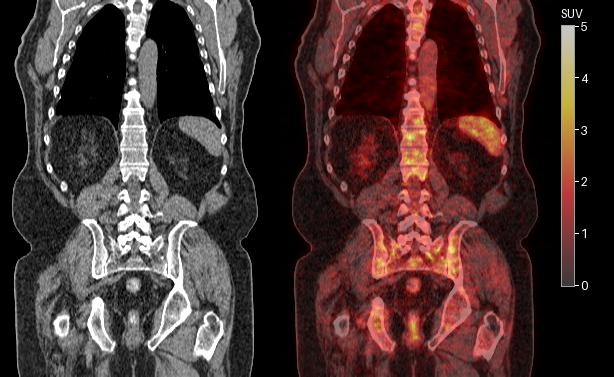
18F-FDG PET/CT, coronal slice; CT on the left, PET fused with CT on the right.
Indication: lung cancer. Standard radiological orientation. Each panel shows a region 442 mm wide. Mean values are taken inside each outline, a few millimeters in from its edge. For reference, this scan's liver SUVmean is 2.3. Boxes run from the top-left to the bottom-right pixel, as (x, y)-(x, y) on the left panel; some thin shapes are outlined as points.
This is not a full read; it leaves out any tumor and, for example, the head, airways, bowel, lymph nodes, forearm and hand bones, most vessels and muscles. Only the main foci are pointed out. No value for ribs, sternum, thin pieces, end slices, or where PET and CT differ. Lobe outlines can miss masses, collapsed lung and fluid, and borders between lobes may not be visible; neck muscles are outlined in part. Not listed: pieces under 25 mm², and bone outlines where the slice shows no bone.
The plane lies in the back part of the trunk.
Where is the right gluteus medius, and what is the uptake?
At (58, 225)-(91, 280) and (52, 285)-(57, 290); SUVmean 0.7.
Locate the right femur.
At (54, 313)-(68, 337).
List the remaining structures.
Right scapula: outline (54, 0) (57, 0) (59, 7) (63, 11) (65, 9) (72, 8) (73, 6) (78, 6) (81, 2) (84, 2) (84, 5) (82, 7) (72, 8) (71, 10) (68, 10) (63, 17) (62, 35) (57, 41) (56, 59) (54, 63) (55, 47) (57, 39) (62, 29) (61, 11) (58, 8)
Right upper lobe: (75, 6)-(123, 53); SUVmean 0.5, well below the liver
Left lower lobe: (146, 13)-(219, 127); SUVmean 0.6, well below the liver
Left ribs: (147, 4)-(151, 8) and (188, 6)-(193, 14) and (196, 24)-(201, 31) and (199, 38)-(203, 44) and (200, 51)-(206, 59) and (204, 64)-(209, 74) and (209, 84)-(213, 93) and (216, 107)-(220, 119) and (221, 135)-(226, 143) and (221, 165)-(226, 173)
Vertebrae (parts of 14 levels): (127, 0)-(134, 3) and (141, 0)-(146, 1) and (127, 2)-(146, 20) and (127, 19)-(145, 33) and (127, 30)-(142, 44) and (129, 45)-(138, 50) and (127, 90)-(138, 95) and (124, 96)-(142, 112) and (122, 113)-(144, 127) and (120, 129)-(146, 145) and (120, 148)-(148, 164) and (121, 167)-(146, 181) and (118, 189)-(128, 200) and (140, 189)-(148, 200) and (117, 203)-(126, 215) and outline (143, 204) (146, 204) (151, 214) (161, 212) (161, 215) (155, 215) (154, 217) (145, 215) (143, 218) (146, 223) (144, 232) (136, 224) (134, 218) (125, 230) (122, 230) (121, 221) (126, 216) (131, 214) (134, 216) (135, 214) (138, 216) (143, 215) and (117, 221)-(120, 230) and (146, 223)-(151, 233) and (121, 231)-(146, 241); SUVmean 2.4
Right lower lobe: (56, 32)-(125, 127); SUVmean 0.5, well below the liver
Right hip bone: (87, 296)-(114, 352); SUVmean 2.0
Left gluteus medius: (183, 229)-(229, 310); SUVmean 0.9
Left gluteus minimus: (188, 285)-(201, 307)
Left femur: (193, 311)-(222, 359); SUVmean 1.1
Sacrum: outline (108, 236) (115, 242) (119, 240) (129, 246) (126, 252) (122, 252) (119, 255) (118, 266) (123, 266) (130, 257) (140, 257) (140, 260) (148, 269) (116, 269) (106, 275) (105, 263) (113, 252) and (140, 234)-(166, 275); SUVmean 2.1
Right deep back muscles: (106, 218)-(112, 222)
Left scapula: outline (203, 0) (216, 0) (215, 20) (220, 48) (224, 58) (224, 87) (222, 93) (218, 89) (220, 62) (214, 15) (210, 6); SUVmean 0.9
Right kidney: (79, 159)-(85, 166)
Right ilium: (82, 218)-(106, 278); SUVmean 2.1
Spleen: (178, 116)-(221, 155); SUVmean 2.5, similar to the liver
Left psoas: (150, 165)-(167, 200); SUVmean 1.0
Left upper lobe: (152, 0)-(198, 52); SUVmean 0.5, well below the liver
Aorta: (138, 39)-(157, 110); SUVmean 1.5, below the liver
Right ribs: (112, 2)-(123, 7) and (87, 6)-(97, 16) and (75, 26)-(79, 35) and (68, 41)-(74, 48) and (63, 54)-(68, 63) and (58, 69)-(64, 78) and (53, 86)-(58, 97) and (49, 109)-(52, 119) and (44, 135)-(48, 145) and (47, 163)-(50, 172) and (61, 182)-(65, 190)
Right psoas: (102, 163)-(117, 198); SUVmean 0.8
Right gluteus maximus: (37, 268)-(52, 320); SUVmean 0.9
Left ilium, acetabulum and ischium: outline (181, 219) (196, 221) (195, 226) (189, 226) (184, 231) (179, 246) (182, 288) (187, 294) (190, 310) (184, 320) (175, 325) (157, 343) (153, 350) (150, 350) (147, 346) (147, 341) (157, 333) (160, 327) (164, 304) (174, 286) (174, 281) (167, 277) (168, 238) (171, 229); SUVmean 1.7